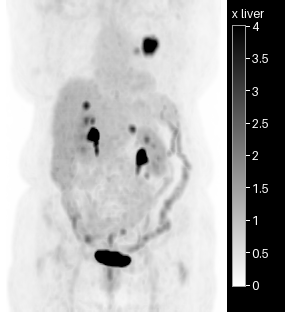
MIP of an FDG PET scan, seen from the front, from the shoulders to the upper thighs; darker means more uptake.
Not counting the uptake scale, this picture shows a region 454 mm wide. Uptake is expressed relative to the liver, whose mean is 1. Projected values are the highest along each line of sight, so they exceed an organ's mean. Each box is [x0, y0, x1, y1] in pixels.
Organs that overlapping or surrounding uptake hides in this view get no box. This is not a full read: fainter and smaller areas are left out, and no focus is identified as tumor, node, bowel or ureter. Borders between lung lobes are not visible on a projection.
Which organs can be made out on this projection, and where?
Liver [48, 80, 137, 192]: projected value about 1.1 x the liver's mean. Right kidney, [67, 109, 99, 162], peak over 4 x liver, where the scale ends. Left kidney [131, 126, 167, 180]: peak over 4 x liver, where the scale ends. Urinary bladder, [92, 249, 131, 270], peak over 4 x liver, where the scale ends.
A focus of increased uptake lies in the left lung field, in or next to the left lower lobe, at [140, 34, 159, 56]; peak over 4 x liver, where the scale ends. A focus of increased uptake lies in the chest, right of the midline, at [81, 101, 90, 110]; peak uptake 3.7 times the liver's mean. A focus of increased uptake lies over the left adrenal gland, at [129, 126, 135, 132]; peak uptake 3.3 times the liver's mean.
Further areas of uptake project over the abdomen or pelvis at [84, 236, 90, 242]; peak uptake 2.3 times the liver's mean.